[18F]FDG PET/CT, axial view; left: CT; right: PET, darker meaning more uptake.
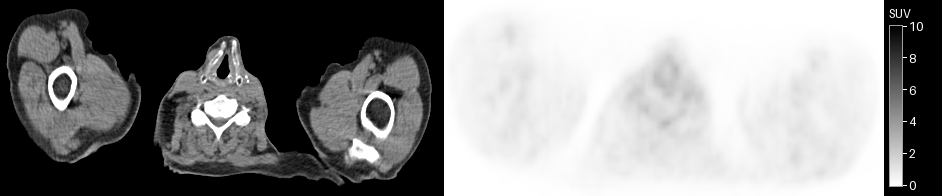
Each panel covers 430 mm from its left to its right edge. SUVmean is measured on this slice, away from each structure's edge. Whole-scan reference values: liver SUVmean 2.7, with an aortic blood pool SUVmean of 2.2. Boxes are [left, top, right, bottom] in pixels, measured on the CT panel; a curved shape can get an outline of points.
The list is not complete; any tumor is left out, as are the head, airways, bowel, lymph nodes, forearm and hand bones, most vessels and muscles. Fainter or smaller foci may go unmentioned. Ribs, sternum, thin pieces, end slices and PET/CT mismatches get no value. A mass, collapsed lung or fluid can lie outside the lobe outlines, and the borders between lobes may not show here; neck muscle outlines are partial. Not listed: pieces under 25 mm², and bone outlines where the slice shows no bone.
Level of the middle cervical spine.
| Structure | Location | Uptake |
|---|---|---|
| left deep back muscles (part) | [228, 134, 242, 148] | - |
| left humerus | [361, 91, 394, 141] | SUVmean 0.6 |
| right humerus | [49, 67, 76, 111] | SUVmean 0.9 |
| left scapula | [349, 139, 379, 163] | SUVmean 0.8 |
| cervical vertebrae (parts of two levels) | [205, 95, 236, 116] and outline 194,109 199,109 216,128 221,128 245,109 247,109 245,113 248,119 238,124 232,121 217,136 207,122 200,124 192,119 and [239, 120, 248, 124] | SUVmean 1.3 |